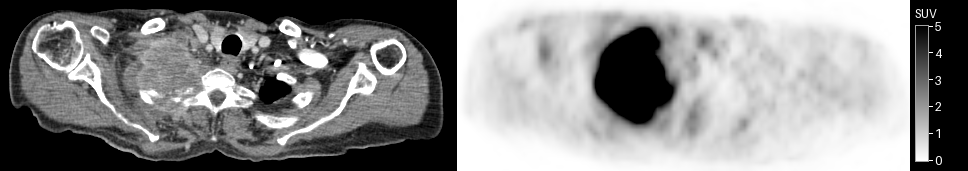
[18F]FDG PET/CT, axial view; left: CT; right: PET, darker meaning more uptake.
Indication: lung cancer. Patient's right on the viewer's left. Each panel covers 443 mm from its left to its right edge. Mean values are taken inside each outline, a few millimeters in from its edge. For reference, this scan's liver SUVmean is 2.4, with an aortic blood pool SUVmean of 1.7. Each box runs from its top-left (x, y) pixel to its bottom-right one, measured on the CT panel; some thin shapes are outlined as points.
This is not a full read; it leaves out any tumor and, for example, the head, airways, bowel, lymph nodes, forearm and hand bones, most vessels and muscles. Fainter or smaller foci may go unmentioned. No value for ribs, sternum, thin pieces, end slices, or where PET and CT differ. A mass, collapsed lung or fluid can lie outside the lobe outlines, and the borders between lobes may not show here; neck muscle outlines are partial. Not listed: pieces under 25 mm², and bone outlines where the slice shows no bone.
Level of the thoracic inlet.
On this slice:
Left upper lobe: (262, 79) to (287, 101)
Left thyroid lobe: (237, 30) to (256, 51)
Right thyroid lobe: (211, 27) to (226, 51)
Left deep back muscles: (220, 110) to (250, 137); SUVmean about 2.0
Right deep back muscles: (182, 109) to (209, 134)
Left clavicle: (279, 20) to (300, 36); SUVmean about 1.0
Right clavicle: (141, 18) to (164, 34); SUVmean about 1.7
Left humerus: (370, 39) to (405, 75); SUVmean about 0.6
Right humerus: (32, 21) to (83, 72); SUVmean about 0.6
Left scapula: outline (360, 63) (373, 73) (373, 89) (368, 94) (351, 95) (337, 115) (310, 131) (293, 134) (282, 144) (279, 139) (333, 113); SUVmean about 1.1
Right scapula: outline (85, 53) (101, 69) (102, 91) (108, 102) (125, 119) (156, 136) (153, 141) (141, 129) (127, 125) (119, 118) (88, 82) (68, 76) (67, 73) and (92, 27) to (107, 43); SUVmean about 1.2
Vertebrae (parts of two levels): (202, 68) to (233, 89) and (183, 88) to (212, 107) and (220, 88) to (250, 107)
Right rib: (185, 88) to (192, 94) and (142, 92) to (155, 101)
Left ribs: (277, 73) to (294, 83) and (237, 86) to (254, 98) and (293, 93) to (310, 106) and (257, 116) to (295, 126)
Increased uptake in the chest, right of the midline, next to the right deep back muscles covers (136, 26) to (218, 125) (peak over SUV 5, where the scale ends).